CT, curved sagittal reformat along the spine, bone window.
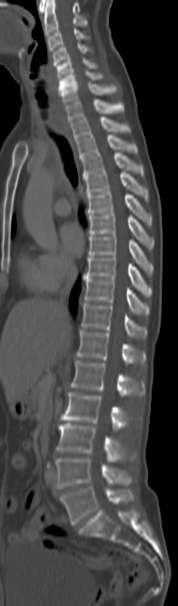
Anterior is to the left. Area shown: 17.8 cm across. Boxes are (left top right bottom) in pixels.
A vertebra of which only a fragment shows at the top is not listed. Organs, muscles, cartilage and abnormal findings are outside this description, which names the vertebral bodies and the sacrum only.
Vertebral levels from the top down:
- C2: (43 0 58 35) (cut by the top edge)
- C3: (48 34 61 47)
- C4: (53 49 66 60)
- C5: (57 63 71 74)
- C6: (60 75 74 87)
- C7: (62 90 77 101)
- T1: (67 103 81 118)
- T2: (72 120 89 136)
- T3: (78 138 95 155)
- T4: (84 156 101 173)
- T5: (87 174 108 191)
- T6: (89 195 111 212)
- T7: (90 216 114 233)
- T8: (90 237 114 254)
- T9: (89 258 114 275)
- T10: (85 282 113 301)
- T11: (82 306 111 329)
- T12: (78 333 108 356)
- L1: (73 363 104 389)
- L2: (65 393 100 419)
- L3: (59 424 94 452)
- L4: (57 459 89 485)
- L5: (63 489 97 520)
- Sacrum and coccyx: (79 510 163 593)